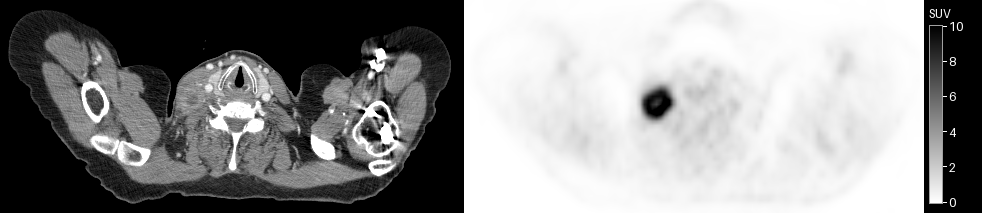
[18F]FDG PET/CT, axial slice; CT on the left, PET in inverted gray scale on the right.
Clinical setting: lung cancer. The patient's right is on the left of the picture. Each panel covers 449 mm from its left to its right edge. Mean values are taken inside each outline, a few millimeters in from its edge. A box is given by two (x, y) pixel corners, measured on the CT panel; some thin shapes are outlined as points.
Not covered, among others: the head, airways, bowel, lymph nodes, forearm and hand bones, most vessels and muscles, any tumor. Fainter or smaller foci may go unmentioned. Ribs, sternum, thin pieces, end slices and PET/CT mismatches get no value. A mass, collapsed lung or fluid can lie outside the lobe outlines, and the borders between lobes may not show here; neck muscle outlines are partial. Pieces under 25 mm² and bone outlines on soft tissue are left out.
The slice passes through the lower neck.
Left thyroid lobe at (256, 74)-(268, 96). Right thyroid lobe at (209, 72)-(220, 92). Left deep back muscles (part) (241, 142)-(268, 170): SUVmean 1.2. The right deep back muscles (part) are at (199, 136)-(225, 166), SUVmean 1.2. The left clavicle is at (310, 133)-(336, 158), SUVmean 1.0. Right clavicle, (116, 141)-(151, 164), SUVmean 1.1. The left humerus is at (353, 101)-(396, 156), SUVmean 0.9. Right humerus, (82, 81)-(109, 123), SUVmean 0.7. Left scapula, (369, 156)-(391, 176) and (342, 122)-(346, 134), SUVmean 0.9. Right scapula, (90, 133)-(118, 153), SUVmean 1.2. The cervical vertebrae (parts of two levels) are at (210, 102)-(265, 129) and (250, 119)-(263, 128) and (246, 125)-(258, 131) and (233, 134)-(239, 150) and (229, 157)-(234, 168), SUVmean 1.4.
Focal uptake in the lower neck, far right of the midline, at (177, 85)-(211, 121): peak above SUV 10, the top of the scale.